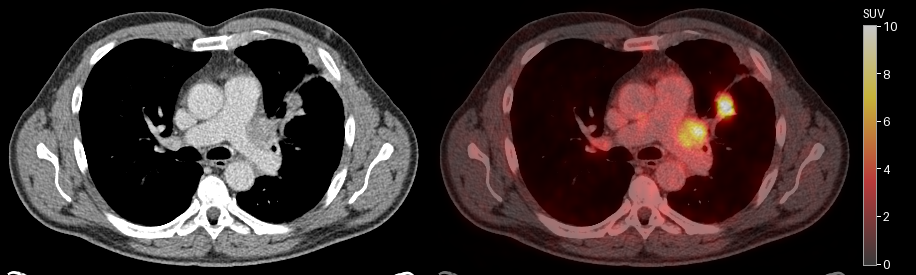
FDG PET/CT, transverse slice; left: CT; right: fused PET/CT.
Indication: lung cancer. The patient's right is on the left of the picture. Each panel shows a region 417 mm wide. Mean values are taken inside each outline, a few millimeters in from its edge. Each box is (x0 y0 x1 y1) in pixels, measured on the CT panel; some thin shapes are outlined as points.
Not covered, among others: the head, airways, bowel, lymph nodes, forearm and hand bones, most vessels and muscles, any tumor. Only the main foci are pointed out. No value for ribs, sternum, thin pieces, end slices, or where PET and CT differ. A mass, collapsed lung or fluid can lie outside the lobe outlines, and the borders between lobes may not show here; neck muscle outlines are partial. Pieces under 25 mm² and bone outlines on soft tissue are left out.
Thoracic level.
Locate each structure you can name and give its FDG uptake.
The lower lobe of the left lung is at (237 176 324 222), mean SUV 1.0. Lower lobe of the right lung outline 191,163 201,168 201,175 183,212 158,225 137,224 127,219 148,203 178,188 190,175: mean SUV 0.8. Upper lobe of the left lung (236 40 344 192): mean SUV 0.8. Upper lobe of the right lung, (80 40 210 218), mean SUV 0.6. Aorta (188 83 221 118) and (224 160 253 190): mean SUV 2.4. Pulmonary artery, outline 242,77 253,80 258,86 249,124 275,157 270,167 254,164 227,139 203,145 176,144 191,128 219,113 224,105 225,85, mean SUV 2.5 outside the focus. The left paraspinal muscles are at (219 230 259 250), mean SUV 1.2. The right paraspinal muscles are at (170 230 209 252), mean SUV 1.2. The left scapula is at outline 385,144 391,146 391,153 386,159 378,161 371,168 364,190 352,202 349,202 363,186 370,164. The right scapula is at outline 39,144 43,144 56,157 57,182 70,200 66,199 56,186 54,165 48,159 38,155 37,147. Sternum at (193 36 228 50). Vertebrae (parts of two levels) at (199 177 229 207) and (179 206 207 235) and (219 210 232 224) and (233 223 247 232) and (205 226 223 238). Right ribs: (90 43 112 64) and (73 88 81 113) and (74 139 87 172) and outline 195,199 197,211 170,236 130,235 110,218 153,228 177,218. Left ribs at (321 49 340 79) and (345 119 353 147) and (325 171 344 205) and outline 231,200 235,201 240,210 256,220 286,229 279,232 256,232 231,213 228,208.
A focus of increased uptake lies in the left lung field, in or next to the upper lobe of the left lung, at (284 94 304 120); peak above the display maximum of SUV 10. There is a focus of increased uptake at the edge of the pulmonary artery (SUV up to 9.5 here), at (246 118 276 148).